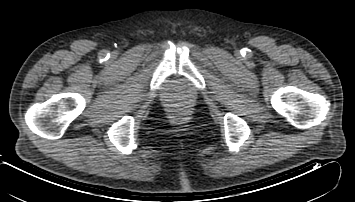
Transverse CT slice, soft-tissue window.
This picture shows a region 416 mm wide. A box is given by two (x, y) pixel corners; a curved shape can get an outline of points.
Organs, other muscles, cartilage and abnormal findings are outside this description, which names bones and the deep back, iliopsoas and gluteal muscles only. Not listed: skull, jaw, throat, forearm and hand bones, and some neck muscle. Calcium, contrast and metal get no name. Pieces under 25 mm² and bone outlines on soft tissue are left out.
The slice passes through the pelvis.
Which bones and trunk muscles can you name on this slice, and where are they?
Left ischium at (224, 113)-(249, 151). The left pubis is at (177, 47)-(204, 89). Right ischium at (108, 116)-(135, 153). Right pubis at (151, 42)-(175, 89). Left femur at (271, 86)-(328, 128). Right femur: (26, 92)-(86, 139). Left gluteus maximus at (203, 134)-(316, 177). The right gluteus maximus is at (39, 139)-(157, 180). Left iliopsoas muscle: (263, 66)-(282, 86). Right iliopsoas muscle at (69, 65)-(91, 89).